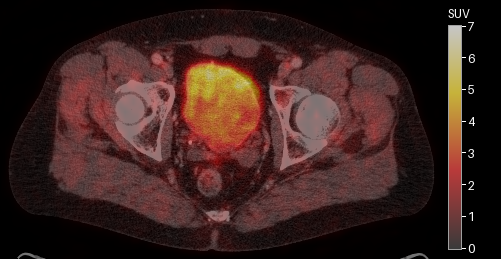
[18F]FDG PET/CT, axial view; PET fused with CT.
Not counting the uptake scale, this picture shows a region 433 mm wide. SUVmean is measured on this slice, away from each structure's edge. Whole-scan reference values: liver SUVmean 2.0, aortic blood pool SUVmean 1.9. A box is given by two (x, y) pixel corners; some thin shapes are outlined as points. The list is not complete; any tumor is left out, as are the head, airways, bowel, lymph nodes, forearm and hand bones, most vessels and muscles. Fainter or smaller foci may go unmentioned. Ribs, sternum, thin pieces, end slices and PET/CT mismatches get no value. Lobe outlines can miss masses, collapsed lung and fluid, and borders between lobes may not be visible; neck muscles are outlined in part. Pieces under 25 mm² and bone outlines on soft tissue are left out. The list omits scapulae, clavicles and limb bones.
Pelvis.
| Structure | Location | Uptake |
|---|---|---|
| left iliac or femoral artery | (292, 57)-(302, 67) | - |
| right iliac or femoral artery | (152, 53)-(162, 63) | - |
| left iliac or femoral vein | (278, 62)-(291, 76) | - |
| right iliac or femoral vein | (161, 62)-(172, 76) | - |
| left gluteus maximus | (238, 157)-(394, 229) | SUVmean about 0.7 |
| right gluteus maximus | (56, 145)-(192, 226) | SUVmean about 0.8 |
| left gluteus medius | (343, 114)-(383, 161) | SUVmean about 0.9 |
| right gluteus medius | (58, 79)-(95, 146) | SUVmean about 1.2 |
| left gluteus minimus | outline (357, 93) (363, 96) (363, 112) (359, 126) (342, 143) (337, 144) (354, 112) | - |
| right gluteus minimus | outline (93, 94) (97, 96) (100, 109) (109, 123) (122, 136) (123, 143) (112, 140) (93, 120) (89, 112) (90, 97) | SUVmean about 1.4 |
| left iliopsoas | (295, 57)-(345, 87) | SUVmean about 0.9 |
| right iliopsoas | (109, 47)-(159, 80) | SUVmean about 0.8 |
| left hip bone | (269, 85)-(326, 169) | SUVmean about 0.9 |
| right hip bone | (115, 81)-(174, 161) | SUVmean about 0.8 |
| coccyx or lowest sacrum | (207, 211)-(229, 220) | - |
Further areas of uptake in the abdomen or pelvis: (189, 65)-(256, 108); peak SUV 6.0 in this picture.